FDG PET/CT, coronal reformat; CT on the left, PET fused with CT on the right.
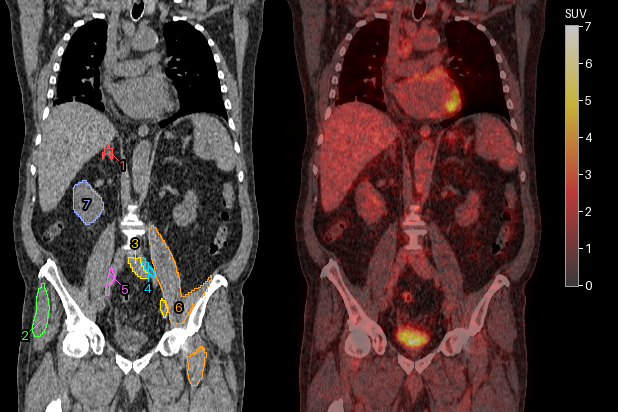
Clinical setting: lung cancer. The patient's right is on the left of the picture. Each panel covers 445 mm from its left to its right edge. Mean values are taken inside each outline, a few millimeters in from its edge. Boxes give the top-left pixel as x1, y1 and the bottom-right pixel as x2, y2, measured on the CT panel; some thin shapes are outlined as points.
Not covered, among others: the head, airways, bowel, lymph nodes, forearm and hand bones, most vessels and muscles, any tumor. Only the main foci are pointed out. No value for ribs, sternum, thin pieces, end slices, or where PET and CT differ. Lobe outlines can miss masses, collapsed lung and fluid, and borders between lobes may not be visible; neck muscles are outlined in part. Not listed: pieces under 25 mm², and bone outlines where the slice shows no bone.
The plane lies in the middle of the trunk.
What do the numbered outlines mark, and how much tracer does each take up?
1: right adrenal
2: right gluteus medius, mean SUV 0.7
3: left iliac or femoral vein, mean SUV 1.5
4: left iliac artery
5: right iliac artery
6: left iliopsoas muscle, mean SUV 0.9
7: right kidney, mean SUV 1.8
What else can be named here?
Left adrenal: x1=165 y1=155 x2=176 y2=160
Bladder: x1=115 y1=328 x2=147 y2=351; SUV up to 6.9 here
Left kidney: x1=172 y1=189 x2=197 y2=226
Liver: x1=37 y1=101 x2=115 y2=211; mean SUV 2.0
Lower lobe of the left lung: outline 201,96 220,97 225,110 225,119 211,111 194,111 177,117 171,123 160,126 160,122 173,116 179,107; mean SUV 0.1
Lower lobe of the right lung: x1=53 y1=96 x2=103 y2=111
Middle lobe of the right lung: x1=57 y1=71 x2=101 y2=98; mean SUV 0.7
Upper lobe of the left lung: x1=163 y1=21 x2=219 y2=106; mean SUV 0.5
Upper lobe of the right lung: x1=61 y1=19 x2=106 y2=72; mean SUV 0.6
Spleen: x1=174 y1=114 x2=235 y2=169; mean SUV 1.5
Stomach with its contents: x1=165 y1=131 x2=171 y2=138
Left lobe of the thyroid: x1=144 y1=0 x2=153 y2=14
Right lobe of the thyroid: x1=127 y1=0 x2=131 y2=8
Heart muscle: x1=167 y1=103 x2=171 y2=108; SUV up to 5.1 here
Left atrium: x1=115 y1=77 x2=164 y2=115; mean SUV 1.7
Aorta: x1=132 y1=139 x2=150 y2=190 and x1=132 y1=30 x2=157 y2=50; mean SUV 1.6
Right common iliac vein: x1=112 y1=251 x2=122 y2=274; mean SUV 1.4
Right iliac vein: x1=98 y1=294 x2=106 y2=310
Pulmonary artery: x1=113 y1=52 x2=159 y2=76; mean SUV 1.4
Left gluteus medius: x1=215 y1=294 x2=229 y2=334; mean SUV 0.8
Left gluteus minimus: x1=204 y1=294 x2=218 y2=338; mean SUV 0.8
Right gluteus minimus: x1=48 y1=285 x2=62 y2=334; mean SUV 0.8
Right iliopsoas muscle: outline 107,225 111,225 113,232 112,252 105,282 97,298 94,314 92,317 87,317 62,284 60,275 63,275 69,283 77,287 82,286 85,280 85,272 87,271 88,258 102,230 and x1=61 y1=363 x2=72 y2=379; mean SUV 0.8
Left iliac bone, acetabulum and superior pubic ramus: outline 216,273 225,277 226,284 225,286 221,284 215,287 207,296 197,330 194,330 192,334 188,332 184,335 175,353 163,355 156,349 163,333 172,328 185,327 191,314 191,309 208,291 208,287; mean SUV 1.2
Left pubis: x1=134 y1=354 x2=150 y2=374; mean SUV 1.2
Right iliac bone and acetabulum: outline 48,258 53,260 59,280 68,295 81,312 100,331 104,346 101,353 95,353 90,341 88,340 87,342 84,336 71,334 67,329 67,313 59,292 44,274 38,276 41,266 45,265; mean SUV 1.2
Right pubis: x1=116 y1=356 x2=129 y2=374; mean SUV 1.4
Left clavicle: x1=174 y1=0 x2=181 y2=1
Left femur: x1=181 y1=343 x2=187 y2=351
Right femur: x1=63 y1=331 x2=87 y2=357 and x1=45 y1=397 x2=60 y2=411; mean SUV 0.8
Vertebrae (parts of two levels): x1=120 y1=204 x2=142 y2=224 and x1=121 y1=230 x2=143 y2=248
Right ribs: x1=93 y1=13 x2=103 y2=18 and x1=74 y1=21 x2=82 y2=25 and x1=63 y1=34 x2=68 y2=38 and x1=58 y1=47 x2=62 y2=55 and x1=54 y1=64 x2=58 y2=70 and x1=50 y1=77 x2=54 y2=83 and x1=48 y1=90 x2=52 y2=98 and x1=43 y1=107 x2=47 y2=119 and x1=36 y1=133 x2=40 y2=143 and x1=31 y1=165 x2=34 y2=173
Left ribs: x1=174 y1=17 x2=184 y2=20 and x1=196 y1=24 x2=202 y2=31 and x1=208 y1=39 x2=212 y2=46 and x1=214 y1=54 x2=218 y2=61 and x1=218 y1=71 x2=222 y2=78 and x1=221 y1=86 x2=225 y2=93 and x1=224 y1=99 x2=229 y2=108 and x1=229 y1=118 x2=233 y2=128 and x1=235 y1=142 x2=238 y2=151 and x1=238 y1=170 x2=241 y2=181
Focal uptake in the chest, left of the midline, next to the pulmonary artery, at x1=152 y1=67 x2=164 y2=74: SUV up to 3.3 here. There is a focus of increased uptake in the chest, right of the midline (SUV up to 3.1 here), at x1=122 y1=45 x2=128 y2=51.